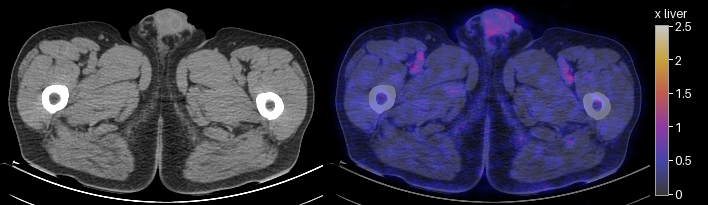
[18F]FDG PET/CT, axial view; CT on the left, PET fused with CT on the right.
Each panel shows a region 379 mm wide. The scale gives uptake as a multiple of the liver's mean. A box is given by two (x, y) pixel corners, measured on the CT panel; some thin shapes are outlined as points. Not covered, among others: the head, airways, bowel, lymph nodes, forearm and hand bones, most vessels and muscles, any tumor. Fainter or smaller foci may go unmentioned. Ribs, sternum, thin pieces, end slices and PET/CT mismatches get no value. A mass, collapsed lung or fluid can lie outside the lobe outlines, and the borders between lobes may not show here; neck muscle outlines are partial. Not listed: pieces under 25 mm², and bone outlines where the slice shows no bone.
Upper thighs.
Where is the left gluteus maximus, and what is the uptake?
At (188, 131)-(270, 179); mean uptake 0.3 times the liver's.
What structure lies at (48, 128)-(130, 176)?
Right gluteus maximus, mean uptake 0.3 times the liver's.
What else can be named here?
Left femur: (256, 92)-(283, 119); mean uptake 0.4 times the liver's
Right femur: (42, 84)-(68, 113); mean uptake 0.5 times the liver's